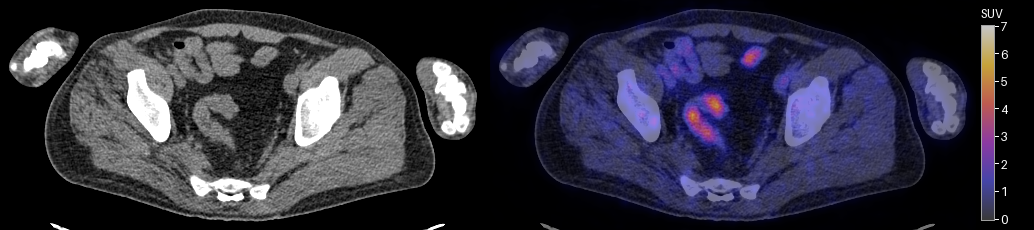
[18F]FDG PET/CT, transverse slice; left: CT; right: fused PET/CT.
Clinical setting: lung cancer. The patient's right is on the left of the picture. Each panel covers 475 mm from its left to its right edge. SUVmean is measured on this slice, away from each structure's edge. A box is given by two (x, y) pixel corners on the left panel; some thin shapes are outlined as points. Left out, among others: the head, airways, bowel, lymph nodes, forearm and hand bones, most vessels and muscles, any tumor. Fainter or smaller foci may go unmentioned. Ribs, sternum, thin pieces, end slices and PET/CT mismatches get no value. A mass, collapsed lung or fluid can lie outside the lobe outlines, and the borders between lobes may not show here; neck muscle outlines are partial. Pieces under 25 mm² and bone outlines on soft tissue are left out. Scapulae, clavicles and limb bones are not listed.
Pelvis.
Structures:
Left iliac artery: (296, 63)-(306, 76)
Right iliac artery: (167, 64)-(177, 73)
Left iliac vein: (284, 72)-(299, 93)
Right iliac vein: (173, 72)-(185, 88)
Left gluteus maximus: (269, 146)-(400, 208); SUVmean about 0.6
Right gluteus maximus: outline (81, 134) (108, 141) (177, 175) (191, 189) (191, 200) (188, 203) (176, 202) (157, 186) (99, 166) (79, 140); SUVmean about 0.6
Left gluteus medius: (321, 84)-(400, 156); SUVmean about 0.8
Right gluteus medius: outline (83, 78) (91, 81) (95, 99) (145, 144) (148, 153) (133, 150) (112, 137) (86, 134) (75, 125) (73, 89); SUVmean about 0.8
Left gluteus minimus: outline (363, 81) (371, 81) (372, 93) (362, 116) (342, 136) (327, 140) (346, 111) (353, 90); SUVmean about 0.7
Right gluteus minimus: outline (101, 69) (117, 78) (123, 102) (142, 124) (143, 131) (124, 122) (104, 100) (96, 82); SUVmean about 0.7
Left iliopsoas: (301, 50)-(361, 86); SUVmean about 0.6
Right iliopsoas: (115, 47)-(171, 97); SUVmean about 0.6
Left hip bone: (294, 77)-(341, 145); SUVmean about 1.3
Right hip bone: (127, 69)-(169, 141); SUVmean about 1.3
Sacrum: (190, 177)-(269, 201); SUVmean about 0.7
Further areas of uptake in the abdomen or pelvis: (220, 99)-(229, 110) and (200, 112)-(206, 121); highest among them: peak SUV 5.2 in this picture.